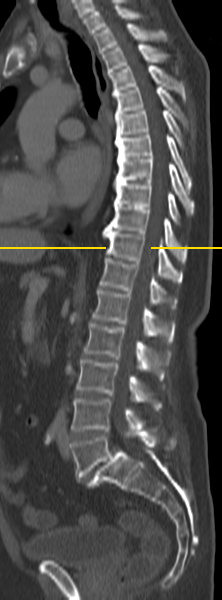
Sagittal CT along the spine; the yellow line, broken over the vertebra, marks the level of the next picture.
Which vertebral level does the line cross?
The line crosses the T11 vertebral body.
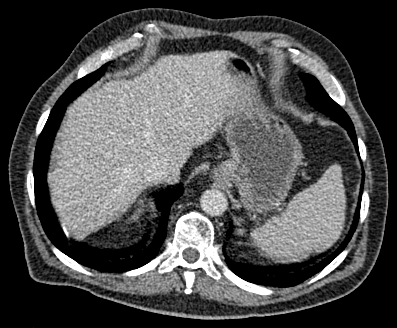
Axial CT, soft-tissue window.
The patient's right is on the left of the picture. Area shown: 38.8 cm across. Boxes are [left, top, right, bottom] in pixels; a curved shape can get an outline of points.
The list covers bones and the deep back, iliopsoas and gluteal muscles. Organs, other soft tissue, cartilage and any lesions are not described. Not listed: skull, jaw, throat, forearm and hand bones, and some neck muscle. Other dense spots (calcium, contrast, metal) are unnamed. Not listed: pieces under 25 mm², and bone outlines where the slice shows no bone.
| Structure | Location |
|---|---|
| part of T10 | [184, 271, 194, 286] |
| T11 vertebra | [158, 212, 220, 279] |
| left 7th rib | [331, 88, 345, 105] |
| left 8th rib | [358, 140, 365, 160] |
| left 9th rib | [360, 194, 368, 222] |
| left 10th rib | [309, 252, 345, 283] |
| left 11th rib | outline 223,268 253,286 262,287 269,291 268,293 256,293 255,291 246,290 229,279 224,274 and [212, 247, 220, 265] |
| right 7th rib | [78, 67, 85, 77] |
| right 8th rib | [36, 110, 48, 134] |
| right 9th rib | [27, 172, 34, 205] |
| right 10th rib | [55, 249, 91, 274] |
| right 11th rib | [127, 244, 170, 274] |
| left deep back muscles | [195, 274, 249, 303] |
| right deep back muscles | [126, 272, 182, 291] |